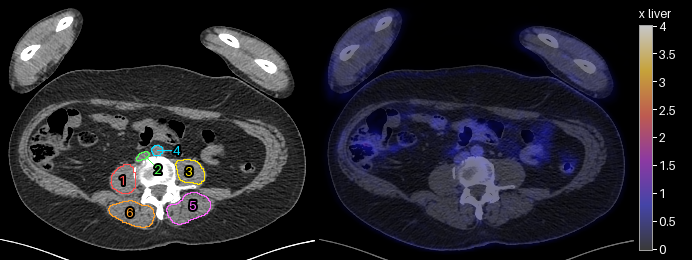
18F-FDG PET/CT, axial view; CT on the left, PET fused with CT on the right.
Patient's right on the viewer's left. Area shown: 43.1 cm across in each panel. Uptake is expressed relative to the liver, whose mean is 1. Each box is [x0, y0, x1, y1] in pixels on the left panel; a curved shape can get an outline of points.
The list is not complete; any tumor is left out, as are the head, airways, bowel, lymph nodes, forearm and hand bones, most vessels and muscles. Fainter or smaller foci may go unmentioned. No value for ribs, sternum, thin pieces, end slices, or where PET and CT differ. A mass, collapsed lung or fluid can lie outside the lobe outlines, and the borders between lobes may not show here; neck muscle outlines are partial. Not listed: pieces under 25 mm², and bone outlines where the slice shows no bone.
The slice passes through the abdomen.
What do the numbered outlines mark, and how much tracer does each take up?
1: right psoas, mean uptake 0.1 times the liver's
2: inferior vena cava
3: left psoas, mean uptake 0.1 times the liver's
4: aorta, mean uptake 0.7 times the liver's
5: left deep back muscles, mean uptake 0.1 times the liver's
6: right deep back muscles, mean uptake 0.1 times the liver's
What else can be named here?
Vertebrae (parts of two levels): outline 149,158 169,161 174,167 174,183 177,186 194,185 195,188 180,190 179,197 174,202 174,194 167,191 167,185 155,183 148,186 150,194 142,203 141,197 146,187 140,177 149,180 156,172 155,167 144,167 and outline 167,193 172,195 173,201 166,201 161,205 163,214 160,218 156,215 157,207 145,201 150,196 153,196 157,201 161,202; mean uptake 0.3 times the liver's